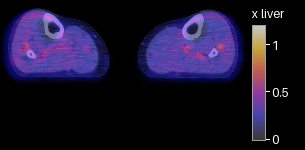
[18F]FDG PET/CT, axial view; PET fused with CT.
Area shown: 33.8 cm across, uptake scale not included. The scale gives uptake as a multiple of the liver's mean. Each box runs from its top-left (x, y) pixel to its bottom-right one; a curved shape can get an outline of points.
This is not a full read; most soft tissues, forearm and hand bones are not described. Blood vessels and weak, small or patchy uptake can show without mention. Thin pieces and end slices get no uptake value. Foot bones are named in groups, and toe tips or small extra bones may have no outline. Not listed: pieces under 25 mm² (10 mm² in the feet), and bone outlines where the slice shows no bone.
Lower legs.
Outlined structures:
- Left fibula: (209, 48) to (217, 57)
- Right fibula: (27, 50) to (35, 58)
- Left tibia: (182, 14) to (203, 40); mean uptake 0.2 times the liver's
- Right tibia: (43, 13) to (63, 39); mean uptake 0.2 times the liver's